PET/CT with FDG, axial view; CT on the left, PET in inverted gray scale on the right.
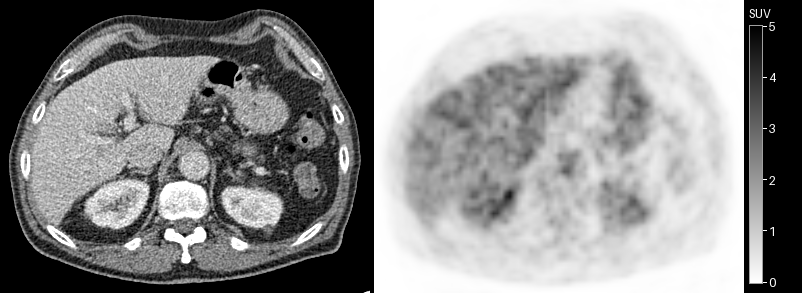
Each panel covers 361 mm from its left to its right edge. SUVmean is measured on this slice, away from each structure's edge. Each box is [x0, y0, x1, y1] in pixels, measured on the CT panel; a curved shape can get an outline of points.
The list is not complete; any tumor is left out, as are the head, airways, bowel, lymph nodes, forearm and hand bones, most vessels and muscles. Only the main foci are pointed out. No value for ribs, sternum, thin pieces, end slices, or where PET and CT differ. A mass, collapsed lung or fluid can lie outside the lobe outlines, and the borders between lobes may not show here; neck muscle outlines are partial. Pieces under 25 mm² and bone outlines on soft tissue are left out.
Abdomen.
Outlined structures:
Left adrenal: [226, 167, 237, 179]
Right adrenal: [129, 167, 151, 176]
Left kidney: [223, 187, 280, 227]; mean SUV 2.2
Right kidney: [86, 180, 148, 228]; mean SUV 2.6
Liver: [32, 55, 219, 225]; mean SUV 2.2
Stomach with its contents: [195, 60, 288, 134] and [230, 140, 257, 157]; mean SUV 1.9
Aorta: [178, 151, 209, 179]; mean SUV 2.3
IVC: [127, 144, 162, 166]; mean SUV 2.5
Portal or splenic vein: [121, 94, 136, 130] and [89, 135, 109, 143] and [255, 166, 266, 174]
Left paraspinal muscles: [194, 238, 257, 268]; mean SUV 0.7
Right paraspinal muscles: [110, 241, 179, 268]; mean SUV 0.8
Vertebrae (parts of two levels): [161, 181, 203, 199] and [186, 212, 194, 216] and [169, 215, 180, 217] and [195, 228, 205, 237] and [164, 229, 171, 236] and outline 170,232 176,232 183,237 196,232 202,237 202,240 190,243 186,248 189,255 188,262 181,260 183,246 176,240 169,239
Right ribs: [55, 64, 69, 79] and [33, 104, 43, 122] and [21, 152, 29, 177] and [49, 226, 76, 248] and [126, 238, 140, 248]
Left ribs: [314, 66, 323, 79] and [334, 106, 342, 123] and [340, 147, 348, 173] and [292, 224, 320, 245] and [230, 238, 246, 249]
On PET there is increased uptake at [132, 192, 137, 198], in or next to the right kidney (SUV up to 4.6 here).